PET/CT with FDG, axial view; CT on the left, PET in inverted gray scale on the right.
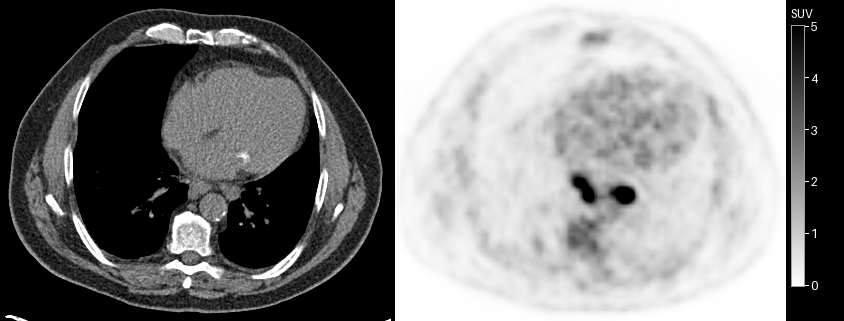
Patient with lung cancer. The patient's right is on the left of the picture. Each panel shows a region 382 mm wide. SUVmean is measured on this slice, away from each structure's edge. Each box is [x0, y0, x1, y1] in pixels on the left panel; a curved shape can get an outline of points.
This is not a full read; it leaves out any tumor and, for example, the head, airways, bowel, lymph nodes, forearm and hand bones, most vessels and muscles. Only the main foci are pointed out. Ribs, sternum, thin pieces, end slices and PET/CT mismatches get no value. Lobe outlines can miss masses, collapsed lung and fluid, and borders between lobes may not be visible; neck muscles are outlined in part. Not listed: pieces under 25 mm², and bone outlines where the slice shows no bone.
Thoracic level.
| Structure | Location | Uptake |
|---|---|---|
| left lower lobe | [220, 173, 312, 267] | SUVmean 0.8 |
| right lower lobe | [73, 129, 186, 258] | SUVmean 0.6 |
| right middle lobe | [78, 45, 195, 145] | SUVmean 0.4 |
| left upper lobe | [272, 119, 319, 198] | SUVmean 0.5 |
| myocardium | outline 275,80 288,80 299,88 305,100 305,121 291,155 271,172 253,175 244,172 241,166 268,162 284,147 297,118 295,97 286,88 276,88 267,93 245,118 224,125 219,132 216,123 253,91 | SUVmean 1.3 |
| left atrium | [186, 136, 240, 176] | SUVmean 1.6 |
| right atrium | [164, 88, 212, 152] | SUVmean 1.7 |
| left ventricle | [220, 89, 296, 165] | SUVmean 1.7 |
| right ventricle | [190, 66, 274, 122] | SUVmean 1.6 |
| aorta | [200, 193, 228, 221] | SUVmean 1.9 |
| left deep back muscles | [193, 274, 242, 292] | SUVmean 1.0 |
| right deep back muscles | [135, 270, 182, 289] | SUVmean 0.7 |
| left scapula | [335, 205, 341, 215] | - |
| right scapula | [47, 196, 61, 214] | - |
| sternum | [185, 30, 213, 44] | - |
| vertebrae (parts of two levels) | [173, 218, 208, 255] and [160, 260, 222, 278] and [184, 277, 191, 287] | SUVmean 2.8 |
| right ribs | [73, 77, 88, 118] and [66, 148, 72, 185] and outline 73,216 83,226 100,253 114,265 99,261 90,252 79,235 | - |
| left ribs | [313, 94, 325, 136] and [315, 171, 326, 210] and outline 300,246 296,258 282,272 266,278 252,278 252,276 271,270 | - |
There is a focus of increased uptake in the chest, left of the midline, next to the left lower lobe and the aorta (peak above SUV 5, the top of the scale), at [215, 185, 240, 204]. There is a focus of increased uptake in the chest, near the midline, next to the right lower lobe and the aorta (peak above SUV 5, the top of the scale), at [177, 174, 200, 203].